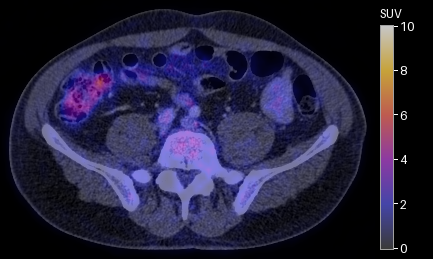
[18F]FDG PET/CT, axial view; fused image.
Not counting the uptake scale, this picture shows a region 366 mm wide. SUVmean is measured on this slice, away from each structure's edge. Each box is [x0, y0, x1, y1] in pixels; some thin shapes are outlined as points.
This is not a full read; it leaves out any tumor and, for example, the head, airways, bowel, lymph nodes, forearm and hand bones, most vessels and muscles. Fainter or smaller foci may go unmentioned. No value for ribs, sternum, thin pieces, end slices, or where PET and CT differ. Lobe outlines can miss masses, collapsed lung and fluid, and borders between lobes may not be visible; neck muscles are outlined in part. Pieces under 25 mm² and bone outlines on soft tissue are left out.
The slice passes through the pelvis.
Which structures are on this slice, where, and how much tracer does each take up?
[{"structure": "left iliac artery", "location": "[190, 105, 199, 117]"}, {"structure": "right iliac artery", "location": "[159, 109, 175, 121]"}, {"structure": "left common iliac vein", "location": "[180, 116, 196, 129]"}, {"structure": "right iliac vein", "location": "[157, 121, 170, 132]"}, {"structure": "left deep back muscles", "location": "[193, 198, 232, 234]", "uptake": "SUVmean about 0.8"}, {"structure": "right deep back muscles", "location": "[140, 189, 179, 232]", "uptake": "SUVmean about 0.8"}, {"structure": "left gluteus medius", "location": "[253, 150, 330, 209]", "uptake": "SUVmean about 0.6"}, {"structure": "right gluteus medius", "location": "outline 53,152 101,176 115,193 116,205 105,205 85,197 57,166 51,157", "uptake": "SUVmean about 0.6"}, {"structure": "left psoas", "location": "[217, 113, 270, 161]", "uptake": "SUVmean about 0.8"}, {"structure": "left iliacus", "location": "outline 311,138 312,140 301,151 286,160 264,168 254,168 257,162 278,156 297,142"}, {"structure": "right iliopsoas", "location": "[68, 115, 155, 166]", "uptake": "SUVmean about 0.8"}, {"structure": "left ilium", "location": "outline 333,124 338,129 333,143 295,168 265,180 246,211 243,214 234,211 233,202 250,172 273,169 293,161", "uptake": "SUVmean about 1.8"}, {"structure": "right ilium", "location": "outline 43,124 49,124 67,146 83,158 123,172 132,181 138,195 136,208 128,211 106,178 51,146 43,137", "uptake": "SUVmean about 1.5"}, {"structure": "sacrum", "location": "[224, 170, 241, 183] and [133, 169, 150, 181]"}, {"structure": "vertebra", "location": "[159, 132, 224, 175] and outline 197,176 203,178 209,194 191,195 184,218 180,196 175,191 160,188 160,184 175,178 179,186 186,190", "uptake": "SUVmean about 2.5"}]
There is also increased uptake at [95, 77, 103, 87] (peak SUV 5.6 in this picture), outside the named organs.